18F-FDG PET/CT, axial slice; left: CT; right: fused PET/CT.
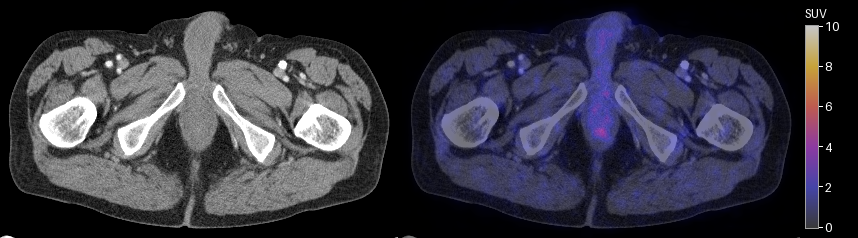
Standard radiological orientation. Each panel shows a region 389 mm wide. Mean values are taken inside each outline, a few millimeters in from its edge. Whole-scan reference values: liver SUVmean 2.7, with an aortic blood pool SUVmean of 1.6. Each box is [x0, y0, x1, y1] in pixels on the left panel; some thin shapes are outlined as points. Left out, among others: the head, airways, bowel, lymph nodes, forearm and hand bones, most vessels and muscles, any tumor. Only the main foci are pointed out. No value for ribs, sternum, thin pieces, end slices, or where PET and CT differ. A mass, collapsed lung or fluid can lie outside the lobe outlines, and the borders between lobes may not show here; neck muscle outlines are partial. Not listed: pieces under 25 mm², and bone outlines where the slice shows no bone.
Pelvis.
| Structure | Location | Uptake |
|---|---|---|
| left gluteus maximus | [209, 159, 349, 214] | SUVmean about 0.8 |
| right gluteus maximus | [40, 154, 176, 209] | SUVmean about 0.8 |
| left iliopsoas | [298, 93, 311, 107] | - |
| right iliopsoas | [83, 76, 103, 98] | SUVmean about 0.8 |
| left inferior pubic (ischiopubic) ramus and ischium | outline 217,85 223,88 241,118 274,136 271,149 262,161 253,155 244,134 213,100 212,90 | SUVmean about 0.7 |
| right inferior pubic (ischiopubic) ramus and ischium | outline 178,84 183,87 182,100 149,127 139,149 124,152 118,130 151,116 | SUVmean about 0.8 |
| left femur | [295, 104, 350, 150] | SUVmean about 0.7 |
| right femur | [39, 97, 96, 147] | SUVmean about 0.6 |